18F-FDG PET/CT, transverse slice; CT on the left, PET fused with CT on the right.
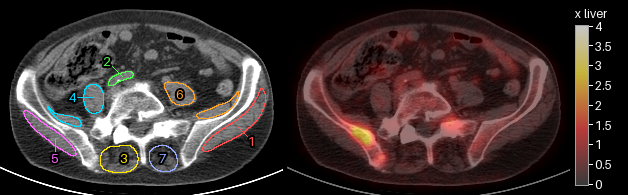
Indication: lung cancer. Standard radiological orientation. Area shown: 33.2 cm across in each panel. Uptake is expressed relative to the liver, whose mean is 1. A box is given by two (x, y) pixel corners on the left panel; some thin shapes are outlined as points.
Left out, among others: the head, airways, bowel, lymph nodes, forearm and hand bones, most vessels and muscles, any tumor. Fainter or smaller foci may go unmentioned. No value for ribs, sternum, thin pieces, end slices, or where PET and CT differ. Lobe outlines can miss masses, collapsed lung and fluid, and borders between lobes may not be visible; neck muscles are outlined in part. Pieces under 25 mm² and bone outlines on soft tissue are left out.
The slice passes through the pelvis.
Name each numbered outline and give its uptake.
1: left gluteus medius, about 0.3 x liver
2: right common iliac artery
3: right paraspinal muscles, about 0.3 x liver
4: right psoas and iliacus, about 0.5 x liver
5: right gluteus medius, about 0.3 x liver
6: left psoas and iliacus, about 0.3 x liver
7: left paraspinal muscles, about 0.3 x liver
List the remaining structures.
Left iliac artery: (162, 76)-(169, 84)
Left common iliac vein: (127, 81)-(136, 85)
Right common iliac vein: (107, 85)-(116, 95)
Left iliac bone: outline (249, 59) (253, 59) (259, 66) (252, 100) (239, 114) (212, 131) (201, 143) (195, 158) (185, 166) (181, 150) (194, 124) (222, 116) (235, 105) (243, 85) (243, 64); about 0.6 x liver
Right iliac bone: outline (24, 71) (31, 75) (37, 98) (43, 108) (58, 122) (86, 135) (96, 155) (93, 167) (83, 164) (79, 152) (66, 135) (18, 100) (16, 87); about 0.7 x liver outside the focus
Sacrum: outline (169, 120) (187, 121) (188, 127) (176, 136) (150, 137) (143, 145) (142, 157) (142, 139) (151, 135) (158, 123) and (90, 122)-(110, 138); about 1.0 x liver
Vertebra: (97, 84)-(163, 125) and (118, 132)-(130, 141) and (135, 139)-(142, 147); about 0.8 x liver
Focal uptake in the right iliac bone, at (65, 126)-(84, 144): up to 3.0 x liver.